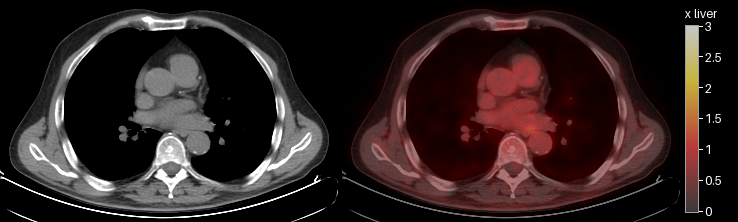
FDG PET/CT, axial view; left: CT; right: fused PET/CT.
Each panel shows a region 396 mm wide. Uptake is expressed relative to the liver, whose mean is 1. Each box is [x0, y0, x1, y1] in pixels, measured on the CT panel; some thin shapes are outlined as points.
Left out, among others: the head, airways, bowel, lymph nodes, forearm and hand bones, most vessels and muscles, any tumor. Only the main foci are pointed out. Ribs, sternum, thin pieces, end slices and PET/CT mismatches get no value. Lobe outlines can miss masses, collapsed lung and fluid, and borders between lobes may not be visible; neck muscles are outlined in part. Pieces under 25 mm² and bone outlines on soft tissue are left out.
The slice passes through the chest.
[{"structure": "lower lobe of the left lung", "location": "[192, 102, 276, 180]", "uptake": "about 0.3 x liver"}, {"structure": "lower lobe of the right lung", "location": "[65, 107, 160, 180]", "uptake": "about 0.3 x liver"}, {"structure": "middle lobe of the right lung", "location": "[64, 42, 140, 121]", "uptake": "about 0.2 x liver"}, {"structure": "upper lobe of the left lung", "location": "[177, 29, 274, 121]", "uptake": "about 0.2 x liver"}, {"structure": "upper lobe of the right lung", "location": "[102, 29, 174, 66]", "uptake": "about 0.1 x liver"}, {"structure": "left atrium", "location": "[154, 100, 189, 124]", "uptake": "about 0.8 x liver"}, {"structure": "aorta", "location": "[145, 68, 173, 96] and [186, 131, 210, 154]", "uptake": "about 0.8 x liver"}, {"structure": "pulmonary trunk", "location": "[171, 56, 197, 86]", "uptake": "about 0.8 x liver"}, {"structure": "left paraspinal muscles", "location": "[176, 181, 206, 197]", "uptake": "about 0.3 x liver"}, {"structure": "right paraspinal muscles", "location": "[137, 181, 166, 196]", "uptake": "about 0.3 x liver"}, {"structure": "left scapula", "location": "outline 307,134 310,134 310,140 305,147 295,151 277,167 267,168 284,159 291,149"}, {"structure": "right scapula", "location": "outline 31,144 35,145 50,162 61,170 71,172 76,176 65,175 48,161 37,159 30,150"}, {"structure": "sternum", "location": "[150, 18, 185, 30]"}, {"structure": "vertebrae (parts of two levels)", "location": "[156, 136, 185, 165] and [158, 170, 165, 175] and [177, 170, 185, 175] and [155, 174, 186, 190]", "uptake": "about 0.7 x liver"}, {"structure": "right ribs", "location": "[67, 45, 92, 75] and [55, 99, 63, 126] and [63, 141, 76, 168] and [146, 163, 157, 177] and [91, 178, 113, 190]"}, {"structure": "left ribs", "location": "[251, 50, 271, 78] and [276, 99, 283, 118] and [271, 129, 281, 149] and [247, 161, 268, 184] and [184, 163, 203, 178]"}]